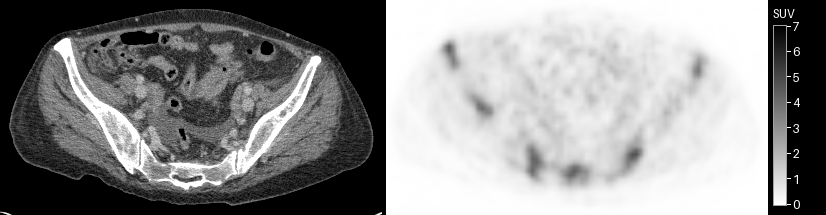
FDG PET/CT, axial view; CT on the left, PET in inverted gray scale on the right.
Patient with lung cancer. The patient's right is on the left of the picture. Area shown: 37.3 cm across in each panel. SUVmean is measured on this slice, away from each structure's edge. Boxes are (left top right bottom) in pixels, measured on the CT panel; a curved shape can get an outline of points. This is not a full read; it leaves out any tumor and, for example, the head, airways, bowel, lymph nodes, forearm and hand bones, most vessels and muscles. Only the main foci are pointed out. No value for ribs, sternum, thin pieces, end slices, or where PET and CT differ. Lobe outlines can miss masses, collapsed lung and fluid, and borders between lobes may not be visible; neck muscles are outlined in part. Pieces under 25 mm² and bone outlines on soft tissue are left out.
Pelvis.
[{"structure": "left iliac artery", "location": "(244 87 250 93)"}, {"structure": "right iliac artery", "location": "(136 76 144 83)"}, {"structure": "left iliac vein", "location": "(242 97 253 110)"}, {"structure": "right iliac vein", "location": "(136 85 146 98)"}, {"structure": "left gluteus maximus", "location": "outline 322,133 329,136 329,146 320,155 256,183 245,183 247,177 260,168", "uptake": "SUVmean 0.5"}, {"structure": "right gluteus maximus", "location": "outline 54,128 64,128 89,142 141,184 119,178 98,164 63,149 53,140", "uptake": "SUVmean 0.5"}, {"structure": "left gluteus medius", "location": "outline 330,77 338,90 338,110 333,123 283,149 274,150 282,137 321,103 325,82", "uptake": "SUVmean 0.5"}, {"structure": "right gluteus medius", "location": "outline 45,68 52,73 53,86 59,95 98,127 106,137 106,146 67,124 53,123 45,116 39,98 40,74", "uptake": "SUVmean 0.7"}, {"structure": "left gluteus minimus", "location": "outline 317,68 323,68 327,74 320,96 306,115 292,126 285,126 307,98", "uptake": "SUVmean 0.8"}, {"structure": "right gluteus minimus", "location": "outline 56,57 61,60 67,83 89,115 71,103 60,90 54,76", "uptake": "SUVmean 0.7"}, {"structure": "left iliopsoas", "location": "outline 305,60 307,66 300,81 283,103 266,112 259,110 250,96 251,87 263,84 271,91 275,90", "uptake": "SUVmean 0.8"}, {"structure": "right iliopsoas", "location": "(79 65 135 106)", "uptake": "SUVmean 0.9"}, {"structure": "left ilium", "location": "outline 315,55 320,56 320,63 302,105 282,125 260,157 247,171 238,174 238,150 248,141 255,124 291,97", "uptake": "SUVmean 1.6"}, {"structure": "right ilium", "location": "outline 63,38 70,43 73,62 85,88 121,113 136,130 139,160 133,171 126,171 120,163 102,125 72,89 63,58 54,49", "uptake": "SUVmean 1.5"}, {"structure": "sacrum", "location": "(138 141 236 189)", "uptake": "SUVmean 2.4"}]